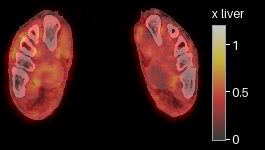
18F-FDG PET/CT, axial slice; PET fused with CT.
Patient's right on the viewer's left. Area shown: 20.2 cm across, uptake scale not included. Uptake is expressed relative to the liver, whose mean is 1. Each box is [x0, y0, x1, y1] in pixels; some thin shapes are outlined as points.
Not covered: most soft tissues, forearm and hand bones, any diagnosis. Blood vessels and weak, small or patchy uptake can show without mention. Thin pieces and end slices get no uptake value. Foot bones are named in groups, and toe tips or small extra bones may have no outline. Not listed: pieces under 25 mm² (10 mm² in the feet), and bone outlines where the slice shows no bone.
Ankle or foot level.
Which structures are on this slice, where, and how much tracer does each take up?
[{"structure": "left metatarsal bones", "location": "[166, 23, 196, 97] and [146, 14, 162, 45]", "uptake": "mean uptake 0.2 times the liver's"}, {"structure": "right metatarsal bones", "location": "[11, 14, 59, 97]", "uptake": "mean uptake 0.2 times the liver's"}]